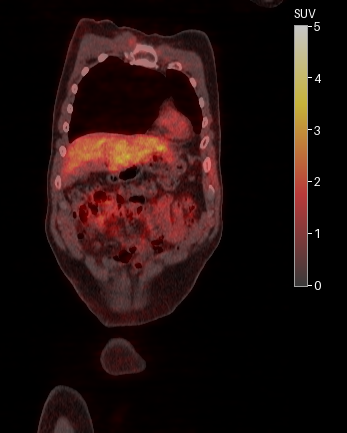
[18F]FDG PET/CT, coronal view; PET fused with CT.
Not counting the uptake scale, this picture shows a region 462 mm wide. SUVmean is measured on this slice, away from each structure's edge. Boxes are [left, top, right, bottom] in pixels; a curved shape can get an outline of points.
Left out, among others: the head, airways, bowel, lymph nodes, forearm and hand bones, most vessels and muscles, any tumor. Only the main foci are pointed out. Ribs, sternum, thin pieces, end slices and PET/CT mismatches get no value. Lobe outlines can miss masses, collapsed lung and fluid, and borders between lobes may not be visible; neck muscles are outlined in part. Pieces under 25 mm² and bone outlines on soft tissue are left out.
The plane lies in the front part of the trunk.
Gallbladder: [78, 172, 87, 179]. Liver [60, 133, 171, 186]: SUVmean 2.2. Right middle lobe [68, 97, 161, 138]: SUVmean 0.3, well below the liver. Left upper lobe [167, 71, 201, 132]: SUVmean 0.3, well below the liver. Right upper lobe, [76, 58, 169, 100], SUVmean 0.3, well below the liver. Stomach [107, 150, 186, 183]: SUVmean 0.9, below the liver. The right ventricle is at [158, 109, 187, 138], SUVmean 1.4, below the liver. Sternum: [130, 45, 156, 66]. The right ribs are at [98, 54, 107, 61] and [81, 67, 88, 76] and [72, 84, 77, 93] and [67, 105, 72, 113] and [64, 124, 68, 132] and [60, 146, 64, 155] and [55, 176, 59, 186]. Left ribs: [172, 64, 180, 70] and [189, 79, 194, 87] and [199, 97, 202, 108] and [202, 118, 206, 126] and [200, 137, 207, 147] and [203, 157, 209, 171] and [209, 186, 213, 190].